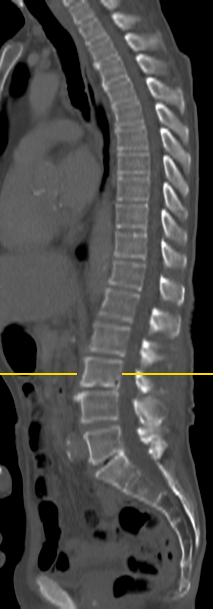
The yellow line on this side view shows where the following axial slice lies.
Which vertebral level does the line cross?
The slice is at L3.
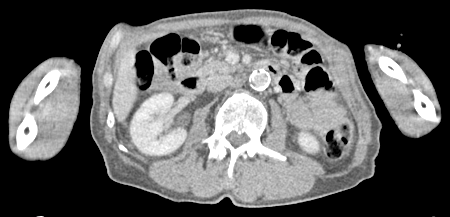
CT, axial slice, soft-tissue window.
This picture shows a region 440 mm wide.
Tissue areas on this L3 slice:
Visceral fat: 37 cm², mean density -50 HU
Subcutaneous fat: 59 cm²
Skeletal muscle: 116 cm², mean density 44 HU